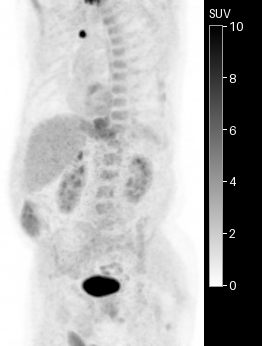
MIP of an FDG PET scan, seen from 35° left of the front (left anterior oblique), from the shoulders to the upper thighs; darker means more uptake.
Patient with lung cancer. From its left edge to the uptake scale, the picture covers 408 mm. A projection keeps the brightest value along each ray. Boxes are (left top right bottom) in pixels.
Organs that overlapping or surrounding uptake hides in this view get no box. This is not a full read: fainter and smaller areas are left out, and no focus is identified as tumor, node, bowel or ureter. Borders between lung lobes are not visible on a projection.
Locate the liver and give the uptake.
At (19 110 94 193); projected value about SUV 2.5.
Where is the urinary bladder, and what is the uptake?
At (79 273 122 303); peak over SUV 10, where the scale ends.
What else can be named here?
Right kidney: (53 161 91 216); peak SUV 5.5 in this picture
Left kidney: (117 155 156 205); peak SUV 5.9 in this picture
Focal uptake in the right lung field, in or next to the right upper lobe, at (79 30 87 38): peak over SUV 10, where the scale ends. Focal uptake in the lower neck, near the midline, at (83 0 106 7): peak SUV 9.1 in this picture. A focus of increased uptake lies in the region below the hip bones, right of the midline, at (70 335 85 345); peak SUV 5.2 in this picture. Focal uptake in the right arm or shoulder, at (31 0 40 9): peak SUV 3.4 in this picture.
Further areas of uptake project over the abdomen or pelvis at (21 212 37 229), (23 204 33 213) and (77 151 83 160); brightest of these: peak SUV 6.2 in this picture.